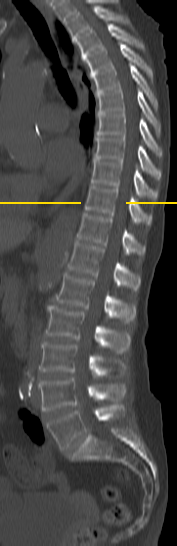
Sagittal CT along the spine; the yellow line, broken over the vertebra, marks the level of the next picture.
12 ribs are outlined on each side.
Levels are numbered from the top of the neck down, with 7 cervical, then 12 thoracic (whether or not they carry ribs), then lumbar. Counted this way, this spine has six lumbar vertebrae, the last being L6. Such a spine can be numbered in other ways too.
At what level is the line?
The line runs through the body of T11.
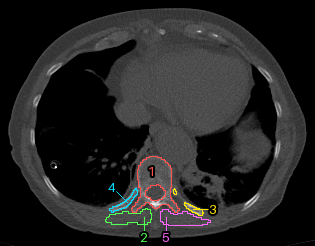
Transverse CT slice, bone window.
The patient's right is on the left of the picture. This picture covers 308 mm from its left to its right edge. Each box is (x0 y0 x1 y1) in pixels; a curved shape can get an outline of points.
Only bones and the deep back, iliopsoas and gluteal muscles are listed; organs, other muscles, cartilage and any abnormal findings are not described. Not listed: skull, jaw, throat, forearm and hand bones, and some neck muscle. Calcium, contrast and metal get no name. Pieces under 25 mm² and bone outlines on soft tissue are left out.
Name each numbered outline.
1: T11 vertebra
2: right deep back muscles
3: left 11th rib
4: right 11th rib
5: left deep back muscles
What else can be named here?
Left 7th rib: (257 66 271 81)
Left 8th rib: (274 100 281 115)
Left 9th rib: (275 140 281 158)
Left 10th rib: (243 193 259 208)
Right 7th rib: (48 63 62 75)
Right 8th rib: (34 94 40 105)
Right 9th rib: (31 128 34 144)
Right 10th rib: (43 176 57 195)